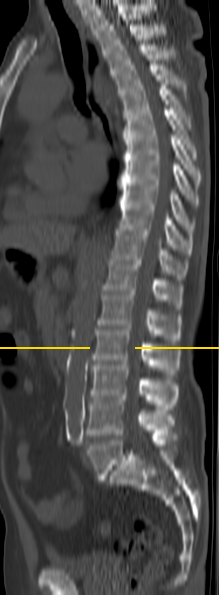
The yellow line on this side view shows where the following axial slice lies.
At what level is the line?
The line runs through the body of L2.
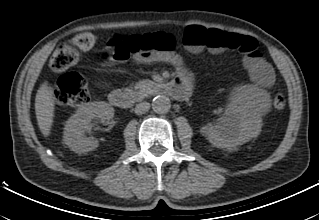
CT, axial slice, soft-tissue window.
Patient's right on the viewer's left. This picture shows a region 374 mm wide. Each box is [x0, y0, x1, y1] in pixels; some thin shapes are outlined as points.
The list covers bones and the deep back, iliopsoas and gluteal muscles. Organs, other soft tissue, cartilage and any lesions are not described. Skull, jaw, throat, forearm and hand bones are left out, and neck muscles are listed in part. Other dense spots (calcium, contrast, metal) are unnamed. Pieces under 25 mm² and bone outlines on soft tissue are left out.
| Structure | Location |
|---|---|
| L2 vertebra | outline 154,118 165,120 169,124 172,149 193,158 164,160 159,168 159,188 157,166 153,161 143,159 138,162 124,162 141,151 141,124 |
| left deep back muscles | [165, 162, 220, 197] |
| right deep back muscles | [99, 166, 155, 197] |
| left psoas | [175, 118, 189, 149] |
| right psoas | [124, 123, 136, 153] |